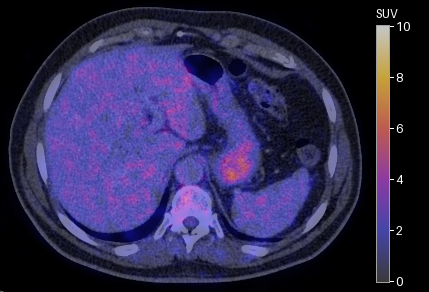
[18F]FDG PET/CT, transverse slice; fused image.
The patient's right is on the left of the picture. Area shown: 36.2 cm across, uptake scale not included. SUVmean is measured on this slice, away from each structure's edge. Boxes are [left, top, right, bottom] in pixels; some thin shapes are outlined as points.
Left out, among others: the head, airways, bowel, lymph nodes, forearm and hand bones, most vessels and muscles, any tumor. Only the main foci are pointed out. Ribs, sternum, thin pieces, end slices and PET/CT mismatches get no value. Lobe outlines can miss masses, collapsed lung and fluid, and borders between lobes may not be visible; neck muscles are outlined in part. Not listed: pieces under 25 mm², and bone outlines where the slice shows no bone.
Level of the lung bases and upper abdomen.
[{"structure": "liver", "location": "[43, 45, 205, 231]", "uptake": "SUVmean 2.4"}, {"structure": "left lower lobe", "location": "[226, 223, 247, 238]"}, {"structure": "right lower lobe", "location": "outline 166,192 161,217 142,238 112,241 89,233 121,234 139,228 154,216"}, {"structure": "spleen", "location": "[231, 168, 308, 238]", "uptake": "SUVmean 2.2"}, {"structure": "stomach", "location": "[178, 51, 261, 185]", "uptake": "SUVmean 2.5; in or next to it: peak SUV 5.9 in this picture"}, {"structure": "aorta", "location": "[174, 157, 202, 184]", "uptake": "SUVmean 1.9"}, {"structure": "inferior vena cava", "location": "[157, 155, 170, 170]"}, {"structure": "portal and splenic vein", "location": "[145, 95, 164, 133]"}, {"structure": "left deep back muscles", "location": "[194, 240, 244, 265]", "uptake": "SUVmean 1.2"}, {"structure": "right deep back muscles", "location": "[137, 239, 184, 264]", "uptake": "SUVmean 1.3"}, {"structure": "vertebrae (parts of two levels)", "location": "[171, 186, 210, 233] and [183, 234, 202, 251]", "uptake": "SUVmean 2.6 away from the focus"}, {"structure": "right ribs", "location": "[45, 74, 60, 107] and [37, 143, 45, 182] and [58, 212, 94, 244] and [153, 213, 171, 238] and [114, 245, 136, 254]"}, {"structure": "left ribs", "location": "[282, 57, 293, 67] and [322, 88, 334, 119] and [329, 145, 336, 174] and [305, 202, 327, 231] and [209, 215, 223, 236] and [243, 246, 268, 254]"}]
A focus of increased uptake lies in the spine, at [182, 196, 188, 204]; peak SUV 4.9 in this picture.